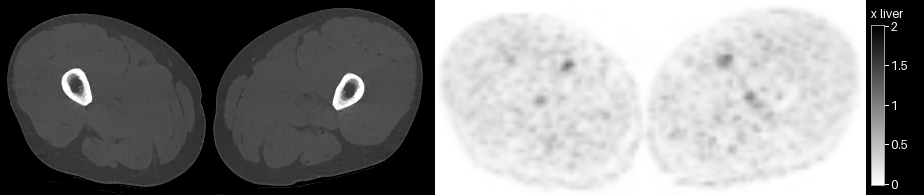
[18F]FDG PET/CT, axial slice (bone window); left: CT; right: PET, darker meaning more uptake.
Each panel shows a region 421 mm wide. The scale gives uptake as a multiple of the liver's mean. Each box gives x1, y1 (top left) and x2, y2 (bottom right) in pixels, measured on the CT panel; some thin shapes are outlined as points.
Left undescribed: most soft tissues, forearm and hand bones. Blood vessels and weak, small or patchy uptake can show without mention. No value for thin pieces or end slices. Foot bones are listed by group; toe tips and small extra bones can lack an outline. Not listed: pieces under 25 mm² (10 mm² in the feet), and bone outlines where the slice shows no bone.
Thighs.
Left femur, x1=333 y1=70 x2=364 y2=109, mean uptake 0.2 times the liver's. Right femur, x1=61 y1=66 x2=92 y2=105, mean uptake 0.2 times the liver's.